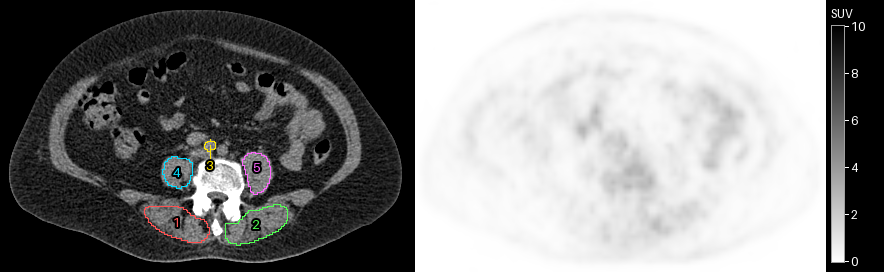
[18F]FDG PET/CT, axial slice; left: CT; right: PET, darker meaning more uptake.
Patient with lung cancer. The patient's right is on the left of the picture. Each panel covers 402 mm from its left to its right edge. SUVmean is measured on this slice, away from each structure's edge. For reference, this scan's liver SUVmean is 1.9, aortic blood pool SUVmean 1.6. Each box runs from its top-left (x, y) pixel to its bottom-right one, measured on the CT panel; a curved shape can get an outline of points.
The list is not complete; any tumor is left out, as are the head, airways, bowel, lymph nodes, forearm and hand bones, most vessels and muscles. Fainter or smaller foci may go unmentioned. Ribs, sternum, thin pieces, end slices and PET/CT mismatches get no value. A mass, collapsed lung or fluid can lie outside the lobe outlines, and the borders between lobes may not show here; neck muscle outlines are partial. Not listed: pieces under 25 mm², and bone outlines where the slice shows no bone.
The slice passes through the abdomen.
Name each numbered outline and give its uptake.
1: right deep back muscles, SUVmean about 0.9
2: left deep back muscles, SUVmean about 1.4
3: right common iliac artery
4: right psoas, SUVmean about 1.0
5: left psoas, SUVmean about 0.8
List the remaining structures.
Left common iliac artery: (218, 146) to (227, 154)
Vertebrae (parts of two levels): (185, 159) to (243, 218) and (202, 202) to (209, 209) and (224, 207) to (232, 218) and (211, 221) to (221, 234); SUVmean about 2.2